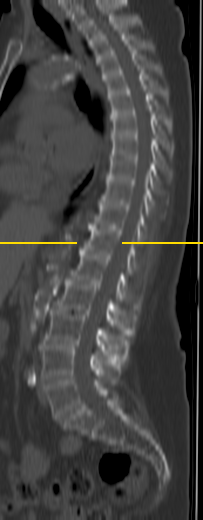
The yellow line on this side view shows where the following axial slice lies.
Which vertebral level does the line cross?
Level: T12.
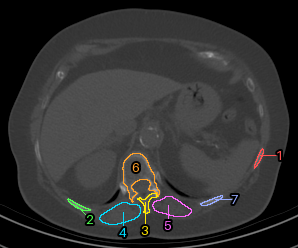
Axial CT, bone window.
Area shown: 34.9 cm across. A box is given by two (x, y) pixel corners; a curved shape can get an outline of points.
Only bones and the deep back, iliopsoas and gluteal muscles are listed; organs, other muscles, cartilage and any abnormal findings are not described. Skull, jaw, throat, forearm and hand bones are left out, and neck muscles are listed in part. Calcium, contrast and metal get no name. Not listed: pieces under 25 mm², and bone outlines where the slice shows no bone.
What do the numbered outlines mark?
1: left 10th rib
2: right 11th rib
3: T11 vertebra
4: right deep back muscles
5: left deep back muscles
6: T12 vertebra
7: left 11th rib
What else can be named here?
Left 8th rib: (246, 79)-(253, 91)
Left 9th rib: (259, 105)-(262, 115)
Left 12th rib: (157, 175)-(160, 183)
Right 8th rib: (56, 72)-(62, 79)
Right 9th rib: (42, 97)-(47, 108)
Right 10th rib: (35, 141)-(40, 160)
Right 12th rib: (121, 187)-(126, 194)